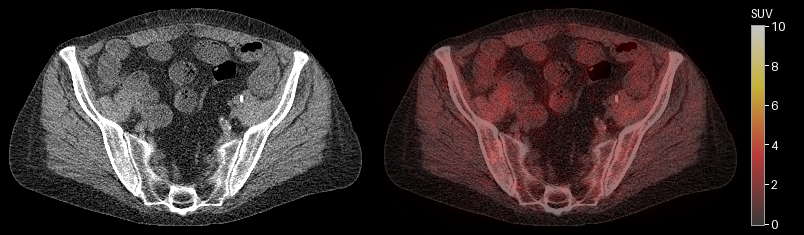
FDG PET/CT, axial view; left: CT; right: fused PET/CT.
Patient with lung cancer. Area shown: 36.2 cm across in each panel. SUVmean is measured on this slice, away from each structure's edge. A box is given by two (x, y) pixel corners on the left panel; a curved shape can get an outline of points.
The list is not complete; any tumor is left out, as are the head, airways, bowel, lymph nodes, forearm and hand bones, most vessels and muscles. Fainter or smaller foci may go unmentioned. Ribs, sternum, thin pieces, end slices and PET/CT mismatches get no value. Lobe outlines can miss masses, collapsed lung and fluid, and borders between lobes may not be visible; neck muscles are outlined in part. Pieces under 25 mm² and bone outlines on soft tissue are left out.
The slice passes through the pelvis.
| Structure | Location | Uptake |
|---|---|---|
| left iliac artery | (234, 95)-(242, 102) | - |
| right iliac artery | (132, 92)-(139, 100) | - |
| left iliac vein | (229, 107)-(237, 117) | - |
| right iliac vein | (134, 101)-(143, 112) | - |
| left gluteus maximus | outline (309, 144) (322, 147) (322, 157) (316, 163) (268, 186) (251, 199) (238, 200) (260, 173) | mean SUV 0.9 |
| right gluteus maximus | outline (47, 135) (62, 141) (107, 178) (125, 187) (136, 196) (140, 208) (55, 169) (47, 159) (44, 143) | mean SUV 0.9 |
| left gluteus medius | outline (317, 75) (325, 81) (328, 89) (327, 126) (316, 137) (303, 140) (261, 165) (266, 149) (308, 109) | mean SUV 1.1 |
| right gluteus medius | outline (47, 78) (56, 81) (66, 108) (102, 146) (108, 158) (106, 165) (94, 162) (76, 145) (46, 128) (43, 87) | mean SUV 1.1 |
| left gluteus minimus | outline (304, 67) (311, 70) (307, 102) (290, 125) (275, 132) (275, 127) (294, 103) (298, 79) | mean SUV 0.9 |
| right gluteus minimus | outline (61, 66) (68, 73) (77, 102) (96, 129) (90, 128) (70, 108) (61, 85) | - |
| left iliopsoas muscle | outline (289, 67) (290, 75) (276, 108) (262, 122) (246, 125) (237, 114) (244, 93) (250, 92) (260, 101) (268, 98) | mean SUV 1.8 |
| right iliopsoas muscle | (84, 79)-(131, 120) | mean SUV 2.0 |
| left iliac bone | outline (294, 52) (305, 53) (308, 58) (300, 69) (290, 109) (268, 133) (245, 182) (231, 194) (232, 167) (237, 162) (240, 141) (247, 130) (262, 123) (277, 108) (294, 66) | mean SUV 1.6 |
| right iliac bone | outline (69, 46) (74, 47) (83, 85) (91, 102) (122, 129) (126, 151) (136, 175) (133, 189) (121, 182) (107, 154) (100, 127) (78, 102) (69, 66) (60, 55) (60, 50) | mean SUV 1.6 |
| sacrum | outline (126, 135) (142, 138) (153, 147) (146, 165) (159, 178) (153, 181) (151, 188) (160, 200) (166, 199) (171, 186) (193, 187) (200, 200) (208, 200) (217, 188) (217, 181) (211, 178) (220, 168) (221, 156) (217, 149) (231, 140) (239, 141) (236, 160) (228, 176) (228, 194) (220, 205) (201, 205) (185, 214) (171, 211) (163, 203) (146, 205) (137, 191) (140, 180) (127, 148) | mean SUV 1.4 |